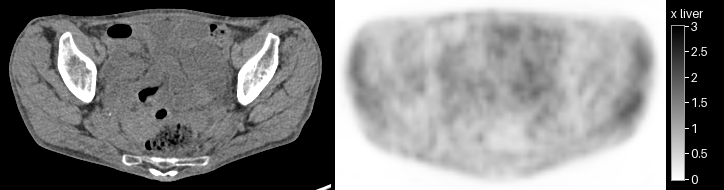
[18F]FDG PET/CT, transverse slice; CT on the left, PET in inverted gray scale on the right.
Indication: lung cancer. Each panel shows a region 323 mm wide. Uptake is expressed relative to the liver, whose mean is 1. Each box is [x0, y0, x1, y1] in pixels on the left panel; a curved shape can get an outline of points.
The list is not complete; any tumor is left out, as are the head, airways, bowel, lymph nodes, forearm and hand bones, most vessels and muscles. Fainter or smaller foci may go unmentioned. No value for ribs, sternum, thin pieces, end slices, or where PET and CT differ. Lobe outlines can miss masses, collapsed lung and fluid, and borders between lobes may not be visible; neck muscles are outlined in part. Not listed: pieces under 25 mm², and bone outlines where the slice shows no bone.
Pelvic level.
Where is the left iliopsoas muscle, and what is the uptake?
Outline 276,18 284,19 286,28 270,32 255,54 242,63 234,63 231,60 234,45; about 0.6 x liver.
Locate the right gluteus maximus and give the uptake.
Outline 28,102 49,118 109,142 119,153 121,165 113,165 92,152 60,145 40,135 29,117; about 0.8 x liver.
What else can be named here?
Right gluteus minimus: outline 39,36 47,44 53,71 72,98 62,97 36,68 34,44; about 0.9 x liver
Right external iliac vein: [100, 44, 109, 56]
Left iliac bone: [237, 33, 279, 104]; about 0.9 x liver
Right iliopsoas muscle: outline 57,21 70,22 95,39 98,57 93,60 86,57 72,35 54,28 54,22; about 0.7 x liver
Sacrum: [123, 155, 209, 175]; about 0.6 x liver
Left gluteus medius: outline 305,41 313,47 315,64 301,100 275,114 254,120 251,113 257,105 296,71 297,50; about 1.2 x liver
Right external iliac artery: [98, 33, 105, 46]
Left gluteus maximus: outline 297,102 302,104 301,117 286,134 262,141 225,160 216,157 226,142 287,112; about 1.1 x liver
Right iliac bone: [57, 33, 96, 101]; about 1.0 x liver
Right gluteus medius: outline 23,39 30,44 36,77 63,107 78,115 78,121 43,111 26,100 14,64 17,45; about 1.2 x liver
Left external iliac vein: [217, 45, 229, 58]
Left gluteus minimus: outline 288,39 295,39 298,44 292,69 269,95 262,97 260,92 282,63 283,45; about 0.8 x liver